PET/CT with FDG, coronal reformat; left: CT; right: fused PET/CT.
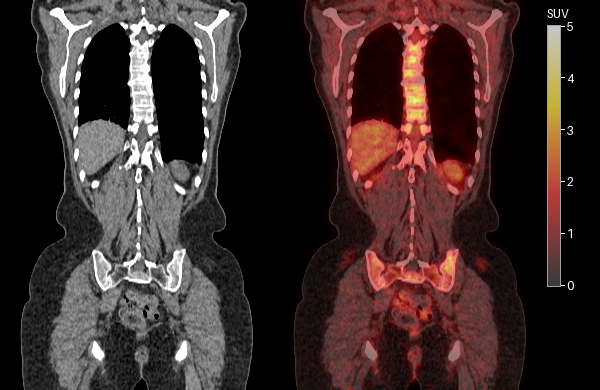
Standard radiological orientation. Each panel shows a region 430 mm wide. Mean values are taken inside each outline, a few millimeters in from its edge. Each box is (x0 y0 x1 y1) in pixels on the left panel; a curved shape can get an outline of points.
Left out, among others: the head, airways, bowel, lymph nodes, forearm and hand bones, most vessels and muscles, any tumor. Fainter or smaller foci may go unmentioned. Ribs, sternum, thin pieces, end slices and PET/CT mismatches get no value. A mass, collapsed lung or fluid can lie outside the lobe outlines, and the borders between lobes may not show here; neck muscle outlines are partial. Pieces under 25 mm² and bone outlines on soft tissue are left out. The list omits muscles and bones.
The plane lies in the back part of the trunk.
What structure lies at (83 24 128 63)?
Right upper lobe, SUVmean 0.4.
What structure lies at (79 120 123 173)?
Liver, SUVmean 2.2.
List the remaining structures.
Left upper lobe: (154 24 198 70); SUVmean 0.4
Left lower lobe: (151 47 203 162); SUVmean 0.4
Left kidney: (170 163 188 181)
Right lower lobe: (79 51 129 126); SUVmean 0.4